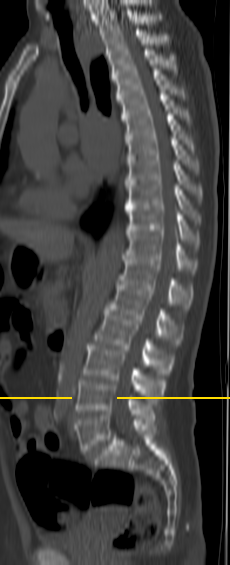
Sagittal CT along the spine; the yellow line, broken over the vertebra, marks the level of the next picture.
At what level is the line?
The line runs through the body of L4.
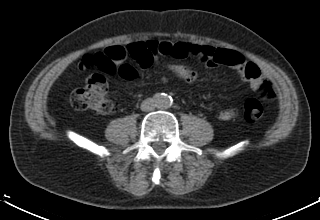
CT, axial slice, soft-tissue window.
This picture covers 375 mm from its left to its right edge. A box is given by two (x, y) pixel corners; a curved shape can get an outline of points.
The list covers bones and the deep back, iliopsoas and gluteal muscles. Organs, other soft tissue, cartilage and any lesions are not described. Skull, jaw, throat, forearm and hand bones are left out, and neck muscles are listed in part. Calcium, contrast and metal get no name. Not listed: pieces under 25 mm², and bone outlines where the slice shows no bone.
The part of L3 is at (152, 169)-(159, 183) and (167, 154)-(174, 161). The L4 vertebra is at (123, 111)-(201, 160). The left iliac bone is at (221, 142)-(245, 155). Right iliac bone: (71, 134)-(105, 154). The left paraspinal muscles are at (164, 156)-(211, 193). Right paraspinal muscles at (107, 157)-(150, 193). The left psoas muscle is at (181, 115)-(210, 145). Right psoas muscle at (107, 116)-(136, 144).